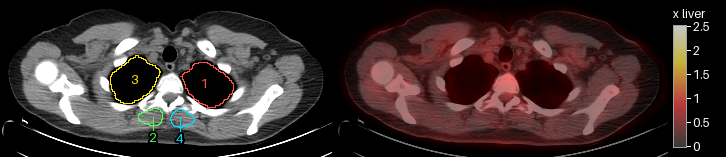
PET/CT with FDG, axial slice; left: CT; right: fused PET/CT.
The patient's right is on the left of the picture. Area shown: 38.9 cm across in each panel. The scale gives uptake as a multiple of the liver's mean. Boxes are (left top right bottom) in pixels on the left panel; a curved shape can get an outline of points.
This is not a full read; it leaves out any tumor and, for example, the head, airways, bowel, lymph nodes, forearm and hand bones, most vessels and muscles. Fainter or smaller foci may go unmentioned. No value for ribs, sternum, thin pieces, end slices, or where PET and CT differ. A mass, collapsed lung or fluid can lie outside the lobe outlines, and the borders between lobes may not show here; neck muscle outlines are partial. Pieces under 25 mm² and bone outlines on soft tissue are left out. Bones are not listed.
Level of the thoracic inlet.
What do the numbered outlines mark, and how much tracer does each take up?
1: left upper lobe, mean uptake 0.2 times the liver's
2: right deep back muscles, mean uptake 0.3 times the liver's
3: right upper lobe, mean uptake 0.2 times the liver's
4: left deep back muscles, mean uptake 0.4 times the liver's